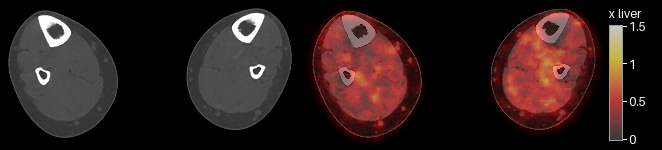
[18F]FDG PET/CT, axial slice (bone window); CT on the left, PET fused with CT on the right.
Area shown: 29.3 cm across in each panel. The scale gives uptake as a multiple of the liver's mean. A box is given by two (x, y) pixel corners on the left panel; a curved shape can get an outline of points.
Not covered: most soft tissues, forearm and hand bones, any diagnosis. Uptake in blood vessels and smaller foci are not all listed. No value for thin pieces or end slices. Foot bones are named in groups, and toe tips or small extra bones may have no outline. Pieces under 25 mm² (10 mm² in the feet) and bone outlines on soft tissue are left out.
The slice passes through the lower legs.
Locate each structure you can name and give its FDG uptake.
| Structure | Location | Uptake |
|---|---|---|
| left fibula | (250, 63)-(266, 79) | - |
| right fibula | (35, 67)-(51, 85) | - |
| left tibia | (231, 10)-(264, 43) | about 0.1 x liver |
| right tibia | (38, 14)-(71, 46) | about 0.1 x liver |